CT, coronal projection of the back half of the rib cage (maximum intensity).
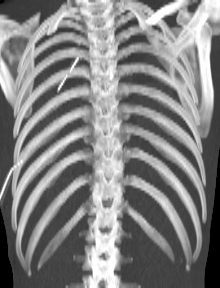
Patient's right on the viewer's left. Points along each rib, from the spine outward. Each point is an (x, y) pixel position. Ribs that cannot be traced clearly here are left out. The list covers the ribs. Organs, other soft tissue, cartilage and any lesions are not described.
Right 1st rib: (66, 6)
Right 2nd rib: (48, 21)
Right 4th rib: (72, 37)
Right 5th rib: (74, 52) (53, 58)
Right 6th rib: (74, 71) (53, 80) (34, 97)
Right 7th rib: (75, 93) (55, 102) (35, 118)
Right 8th rib: (76, 114) (56, 126) (36, 142)
Right 9th rib: (78, 134) (57, 147) (37, 166)
Right 10th rib: (78, 155) (57, 169) (36, 195)
Right 11th rib: (78, 182) (56, 204)
Right 12th rib: (76, 217) (53, 244)
Left 2nd rib: (146, 9)
Left 3rd rib: (127, 17)
Left 4th rib: (130, 31)
Left 5th rib: (132, 48) (152, 52)
Left 6th rib: (132, 68) (153, 71) (173, 88)
Left 7th rib: (133, 88) (154, 94) (176, 107)
Left 8th rib: (134, 109) (156, 117) (178, 133)
Left 9th rib: (136, 129) (157, 142) (178, 159)
Left 10th rib: (137, 153) (158, 165) (178, 187)
Left 11th rib: (136, 181) (157, 195) (176, 221)
Left 12th rib: (135, 214) (154, 234) (172, 255)